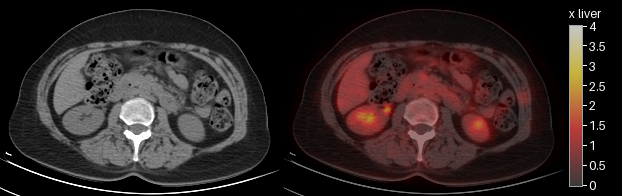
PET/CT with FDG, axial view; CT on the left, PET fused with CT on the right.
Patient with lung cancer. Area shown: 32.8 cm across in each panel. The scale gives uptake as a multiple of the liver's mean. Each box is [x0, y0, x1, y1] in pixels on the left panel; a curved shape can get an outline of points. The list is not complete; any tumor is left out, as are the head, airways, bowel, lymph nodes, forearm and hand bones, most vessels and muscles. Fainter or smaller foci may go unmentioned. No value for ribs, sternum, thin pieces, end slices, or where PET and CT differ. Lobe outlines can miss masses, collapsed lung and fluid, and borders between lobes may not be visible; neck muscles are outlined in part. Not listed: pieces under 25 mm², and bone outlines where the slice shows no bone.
The slice passes through the abdomen.
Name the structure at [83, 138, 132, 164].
Right paraspinal muscles, about 0.4 x liver.
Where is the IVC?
At [125, 89, 135, 97].
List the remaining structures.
Right psoas muscle: [108, 106, 118, 127]
Vertebra: [120, 99, 153, 125] and outline 126,131 134,135 139,135 147,131 149,132 148,137 142,139 138,143 136,160 133,159 135,152 134,141 126,136; about 0.7 x liver
Left psoas muscle: [157, 108, 168, 130]
Right kidney: [62, 105, 103, 134]; about 1.3 x liver
Liver: [53, 52, 88, 113]; here 1.0 times the whole liver's mean
Left paraspinal muscles: [141, 138, 186, 168]; about 0.3 x liver
Stomach with its contents: [131, 48, 184, 66]
Pancreas: [126, 72, 140, 79]
Aorta: [138, 86, 149, 97]
Left kidney: [177, 114, 204, 141]; about 1.4 x liver
Increased uptake in or close to the right kidney lies at [75, 114, 89, 121]; up to 2.4 x liver.